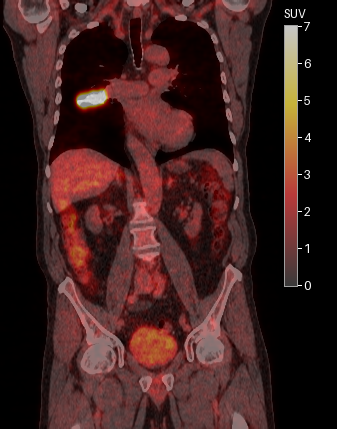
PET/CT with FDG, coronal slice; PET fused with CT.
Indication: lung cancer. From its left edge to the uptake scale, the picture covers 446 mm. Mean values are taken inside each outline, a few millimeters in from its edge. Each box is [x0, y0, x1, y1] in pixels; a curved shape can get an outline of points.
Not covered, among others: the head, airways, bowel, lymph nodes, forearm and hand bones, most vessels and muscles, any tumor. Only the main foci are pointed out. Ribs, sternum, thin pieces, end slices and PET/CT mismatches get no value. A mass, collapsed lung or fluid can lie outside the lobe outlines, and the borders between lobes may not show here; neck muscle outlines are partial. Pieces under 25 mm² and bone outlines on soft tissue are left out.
The plane lies in the middle of the trunk.
Left adrenal gland: [166, 176, 175, 188]. Right adrenal gland: [112, 172, 120, 186]. The urinary bladder is at [129, 328, 176, 366], peak SUV 4.2 in this picture. The left kidney is at [184, 200, 202, 237]. Right kidney: [84, 204, 102, 233]. Liver, [49, 150, 117, 213], SUVmean 2.3. The left lower lobe is at [156, 103, 232, 162], SUVmean 0.2. Right lower lobe [49, 99, 128, 166]: SUVmean 0.3. Right middle lobe at [101, 101, 117, 111] and [68, 97, 72, 100]. Left upper lobe [151, 19, 222, 111]: SUVmean 0.4. The right upper lobe is at [61, 24, 127, 100], SUVmean 0.3. Spleen outline 202,150 210,150 224,157 231,169 232,190 226,190 216,170 212,168 207,160 182,158 184,155 192,152 201,152: SUVmean 0.9. Stomach [168, 161, 187, 173]: SUVmean 1.0. Myocardium [161, 109, 193, 149]: SUVmean 1.2. Left atrium [128, 96, 170, 140]: SUVmean 1.5. Left ventricle [162, 116, 183, 140]: SUVmean 1.5. The aorta is at [126, 133, 158, 203] and [145, 47, 169, 65], SUVmean 1.6. Left common iliac artery: [153, 277, 163, 297]. Left iliac artery at [178, 313, 184, 323]. Right iliac artery at [128, 294, 136, 302] and [119, 318, 123, 323]. The left iliac vein is at [181, 322, 189, 331]. The left common iliac vein is at [143, 285, 151, 293]. Right common iliac vein [133, 279, 146, 291]: SUVmean 1.7. The right iliac vein is at [115, 320, 121, 329]. Inferior vena cava at [135, 270, 147, 280]. Portal and splenic vein: [190, 178, 193, 183]. Pulmonary artery, [111, 81, 146, 96] and [149, 71, 168, 83], SUVmean 1.5. The left gluteus medius is at [233, 281, 250, 338], SUVmean 0.8. Right gluteus medius [53, 298, 69, 351]: SUVmean 0.9. Left gluteus minimus [223, 294, 240, 344]: SUVmean 0.8. The right gluteus minimus is at [67, 300, 81, 346], SUVmean 1.2. Left iliopsoas outline 159,225 163,225 169,232 186,260 198,300 201,300 212,291 222,274 221,293 210,305 205,316 197,325 190,323 190,315 181,301 168,271 162,254 161,238 158,233 and [217, 356, 232, 383]: SUVmean 0.8. Right iliopsoas, outline 123,230 127,234 128,250 130,251 130,276 128,277 125,299 117,316 114,318 114,327 111,331 108,331 85,308 79,299 78,292 89,302 97,303 101,307 105,306 108,277 and [84, 378, 95, 392], SUVmean 0.8. Left ilium and acetabulum, outline 227,264 231,264 240,272 240,280 235,280 228,290 224,308 219,317 219,334 215,338 212,336 205,338 196,347 195,344 192,346 193,359 189,361 185,353 185,341 189,333 203,321 211,310 213,303 222,293, SUVmean 1.1. Left pubic bone [161, 373, 172, 391]: SUVmean 1.0. Right ilium and acetabulum outline 67,275 73,283 79,301 87,312 105,330 113,333 121,343 123,348 123,364 121,366 118,364 117,354 115,353 114,355 110,349 106,347 89,347 90,345 87,344 84,324 73,303 67,295 62,291 58,291 60,283: SUVmean 0.9. The right pubic bone is at [139, 377, 150, 391], SUVmean 0.9. Left clavicle: [183, 0, 193, 6]. Right clavicle at [75, 4, 85, 12]. Left femur [196, 337, 223, 362] and [231, 412, 247, 428]: SUVmean 0.5. The right femur is at [81, 345, 114, 374] and [71, 423, 79, 428], SUVmean 0.7. Left humerus, [222, 0, 249, 10], SUVmean 0.5. Right humerus [18, 0, 49, 23]: SUVmean 0.5. Right scapula [36, 15, 50, 33] and [60, 0, 67, 8]: SUVmean 0.8. Vertebrae (parts of four levels), [127, 0, 147, 5] and [129, 202, 152, 222] and [131, 227, 158, 248] and [138, 251, 158, 261], SUVmean 1.7. Right ribs: [87, 22, 97, 27] and [69, 30, 77, 36] and [59, 45, 64, 53] and [56, 60, 61, 68] and [56, 77, 60, 87] and [56, 94, 60, 104] and [54, 111, 58, 125] and [48, 137, 53, 149] and [46, 167, 48, 177] and [48, 202, 50, 211]. The left ribs are at [175, 15, 184, 20] and [198, 21, 207, 29] and [211, 34, 216, 42] and [216, 52, 222, 61] and [220, 73, 225, 83] and [223, 90, 228, 102] and [226, 109, 230, 121] and [229, 131, 235, 143] and [233, 159, 236, 169] and [234, 197, 237, 207].
A focus of increased uptake lies in the right lung field, in or next to the right upper lobe, at [75, 88, 107, 110]; peak above SUV 7, the top of the scale.